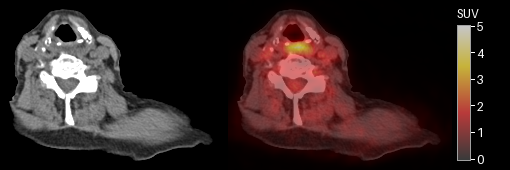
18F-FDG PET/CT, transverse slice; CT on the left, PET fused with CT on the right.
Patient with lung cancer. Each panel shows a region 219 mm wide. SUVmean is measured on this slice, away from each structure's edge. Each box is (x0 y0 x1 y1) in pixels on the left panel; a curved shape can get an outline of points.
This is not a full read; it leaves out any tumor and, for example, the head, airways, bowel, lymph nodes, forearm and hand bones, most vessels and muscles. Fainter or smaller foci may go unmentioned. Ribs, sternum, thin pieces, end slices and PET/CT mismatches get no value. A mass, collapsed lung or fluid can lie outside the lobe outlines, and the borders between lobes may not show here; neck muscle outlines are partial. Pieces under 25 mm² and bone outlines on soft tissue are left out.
The slice passes through the middle of the neck.
Anatomy and uptake:
Left deep back muscles (part): (76 99 101 126); SUVmean about 1.3
Right deep back muscles (part): (36 99 58 122); SUVmean about 1.2
Cervical vertebrae (parts of three levels): (53 53 79 68) and (37 61 44 66) and outline 51,63 67,70 81,63 86,66 82,70 83,75 87,78 95,76 82,83 95,89 76,92 67,100 68,93 79,85 80,79 73,75 62,77 53,74 and (40 72 64 97) and (84 79 96 86) and (65 101 73 123)
There is a focus of increased uptake in the middle of the neck, near the midline, next to the spine (peak SUV 4.3 in this picture), at (59 43 80 51).